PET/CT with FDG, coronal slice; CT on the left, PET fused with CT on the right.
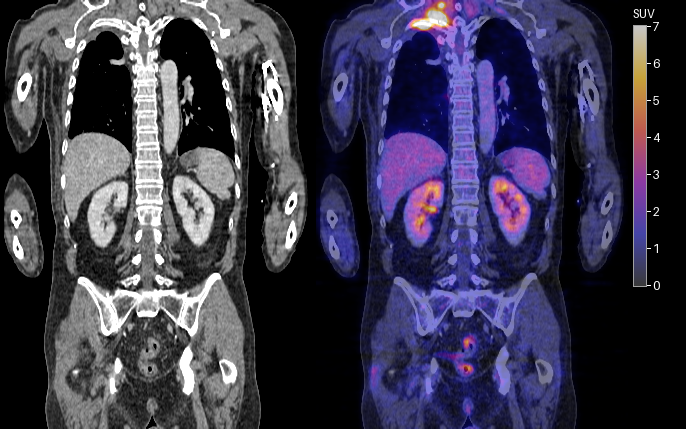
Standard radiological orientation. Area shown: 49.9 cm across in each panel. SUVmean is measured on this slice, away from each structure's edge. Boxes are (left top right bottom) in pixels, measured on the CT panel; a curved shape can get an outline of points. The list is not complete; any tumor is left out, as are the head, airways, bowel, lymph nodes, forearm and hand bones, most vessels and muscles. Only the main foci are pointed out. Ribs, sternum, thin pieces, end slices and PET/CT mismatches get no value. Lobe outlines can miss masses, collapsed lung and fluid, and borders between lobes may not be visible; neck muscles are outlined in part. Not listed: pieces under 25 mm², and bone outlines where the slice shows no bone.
The plane lies in the back part of the trunk.
On this slice:
Right adrenal gland: (122 174 126 175)
Left kidney: (172 176 213 244); SUVmean about 2.8
Right kidney: (87 180 128 246); SUVmean about 2.9
Liver: (63 133 129 220); SUVmean about 2.3
Left lower lobe: (178 69 234 156) and (185 107 187 111); SUVmean about 0.7
Right lower lobe: (68 71 131 151); SUVmean about 0.8
Left upper lobe: (160 19 220 78); SUVmean about 0.5
Right upper lobe: (76 32 126 87); SUVmean about 0.6
Spleen: (195 148 234 199); SUVmean about 2.4
Stomach: (180 152 198 166); SUVmean about 1.8
Aorta: (160 60 178 154); SUVmean about 1.6
Pulmonary artery: (188 82 194 96)
Left deep back muscles: (146 0 164 20); SUVmean about 2.3
Right deep back muscles: (127 0 138 18)
Left gluteus maximus: (214 393 234 428) and (226 356 234 357); SUVmean about 0.7
Right gluteus maximus: (57 378 97 428) and (56 333 72 372); SUVmean about 0.8
Left gluteus medius: (202 281 240 355); SUVmean about 0.8
Right gluteus medius: (62 285 97 351); SUVmean about 0.8
Left psoas: (164 197 177 246); SUVmean about 0.8
Left iliacus: (190 288 198 295)
Right psoas: (121 199 133 256); SUVmean about 0.8
Left ilium: outline 212,274 218,274 220,278 213,283 213,286 199,305 198,316 196,317 196,331 190,336 188,330 180,325 186,298 196,298; SUVmean about 1.2
Left hip bone: (180 345 193 394); SUVmean about 1.2
Right ilium: outline 79,277 85,277 103,298 106,298 107,294 107,301 114,313 115,331 109,334 104,334 101,331 100,315 96,303 86,288 77,282; SUVmean about 1.2
Right hip bone: (108 358 120 392)
Sacrum: (108 288 184 327); SUVmean about 1.3
Left femur: (220 360 236 383); SUVmean about 0.5
Left humerus: (266 75 282 115); SUVmean about 0.5
Right humerus: (17 73 31 100); SUVmean about 0.7
Left scapula: outline 180,0 196,2 197,4 200,0 206,0 205,6 207,10 217,15 221,28 228,28 228,35 221,38 218,22 202,6 191,5
Right scapula: outline 81,0 87,0 91,6 101,6 104,0 107,0 107,3 99,8 93,8 81,17 81,20 76,24 74,44 72,48 68,48 65,44 65,39 74,35 74,26 77,19 87,12 87,7 83,5; SUVmean about 1.2
Vertebrae (parts of 17 levels): (140 4 144 10) and (136 17 149 25) and (145 19 160 35) and (122 21 140 36) and (148 36 152 46) and (130 37 137 48) and (136 52 154 66) and (136 67 156 81) and (136 82 154 96) and (136 99 156 113) and (136 114 156 128) and (136 131 157 145) and (135 148 160 162) and (135 165 162 183) and (136 185 162 203) and (136 206 161 224) and (153 229 160 243) and (135 230 142 241) and (132 255 140 263) and (155 255 162 263) and (122 275 139 286) and (155 275 170 286); SUVmean about 1.6
Right ribs: (89 19 121 31) and (121 36 128 44) and (77 41 84 51) and (130 52 134 59) and (72 58 76 70) and (132 66 135 72) and (68 77 74 89) and (133 79 135 85) and (68 94 71 104) and (65 112 69 126) and (62 141 65 153) and (61 176 64 186) and (63 215 68 228)
Left ribs: (161 17 170 27) and (196 21 205 29) and (154 36 159 44) and (211 41 217 51) and (154 49 156 57) and (216 60 222 70) and (155 64 157 70) and (223 81 228 91) and (226 99 231 111) and (230 126 235 140) and (235 154 239 168) and (235 184 239 198) and (229 219 231 229)
On PET there is increased uptake at (179 182 190 192), (199 195 204 199) and (205 206 208 211), in or next to the left kidney (brightest of these: peak SUV 5.6 in this picture). On PET there is increased uptake at (99 215 107 226), (102 202 120 213) and (109 184 122 196), in or next to the right kidney (highest among them: peak SUV 6.3 in this picture).
An area of increased uptake lies in the chest, right of the midline, next to the right deep back muscles and the spine, covering (94 0 136 31); peak over SUV 7, where the scale ends.
Further areas of uptake in the abdomen or pelvis: (147 365 154 370) and (148 339 151 344); brightest of these: peak SUV 5.2 in this picture.